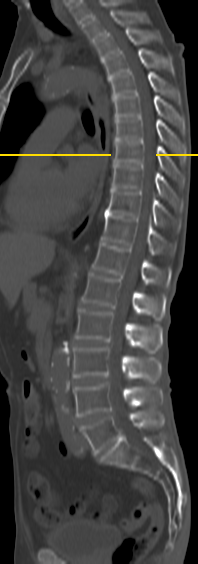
Sagittal CT along the spine; the yellow line, broken over the vertebra, marks the level of the next picture.
The line crosses the T8 vertebral body.
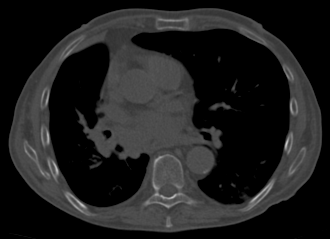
CT, axial slice, bone window.
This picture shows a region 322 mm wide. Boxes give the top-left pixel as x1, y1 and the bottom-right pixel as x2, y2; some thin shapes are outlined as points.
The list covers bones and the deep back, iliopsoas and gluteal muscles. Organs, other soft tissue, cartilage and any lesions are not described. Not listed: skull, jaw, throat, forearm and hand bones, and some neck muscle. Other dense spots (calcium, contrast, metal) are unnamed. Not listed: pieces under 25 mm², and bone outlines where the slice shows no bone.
Structures:
Part of T7: x1=166 y1=216 x2=171 y2=227
T8: x1=142 y1=154 x2=198 y2=210
Left rib 4: x1=247 y1=33 x2=265 y2=44
Left rib 5: x1=283 y1=65 x2=293 y2=81
Left rib 6: x1=289 y1=99 x2=298 y2=115
Left rib 7: x1=285 y1=133 x2=291 y2=155
Left rib 8: x1=240 y1=180 x2=273 y2=210
Right rib 4: x1=60 y1=37 x2=82 y2=59
Right rib 5: x1=40 y1=88 x2=48 y2=108
Right rib 6: x1=42 y1=126 x2=48 y2=147
Right rib 7: x1=48 y1=159 x2=57 y2=182
Right rib 8: x1=65 y1=193 x2=96 y2=215
Sternum: x1=155 y1=17 x2=188 y2=29
Left scapula: x1=289 y1=148 x2=305 y2=173
Right scapula: x1=24 y1=142 x2=48 y2=176
Left paraspinal muscles: x1=174 y1=206 x2=214 y2=222
Right paraspinal muscles: x1=128 y1=206 x2=164 y2=224